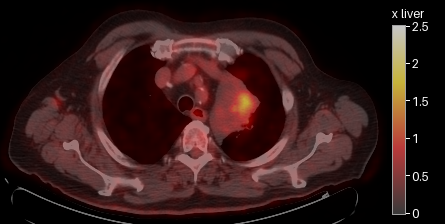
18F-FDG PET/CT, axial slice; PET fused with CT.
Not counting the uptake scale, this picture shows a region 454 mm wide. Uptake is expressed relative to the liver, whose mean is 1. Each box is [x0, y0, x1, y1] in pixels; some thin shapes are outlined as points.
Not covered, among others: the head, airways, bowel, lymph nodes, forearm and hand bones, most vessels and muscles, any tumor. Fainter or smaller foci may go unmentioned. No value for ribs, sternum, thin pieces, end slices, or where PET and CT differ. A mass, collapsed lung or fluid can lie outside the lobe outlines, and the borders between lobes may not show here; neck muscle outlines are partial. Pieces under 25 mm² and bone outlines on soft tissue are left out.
Thoracic level.
Outlined structures:
Left upper lobe: [221, 56, 283, 159]; mean uptake 0.2 times the liver's
Right upper lobe: [103, 48, 190, 162]; mean uptake 0.2 times the liver's
Aorta: [211, 93, 248, 134]; mean uptake 0.8 times the liver's
Left deep back muscles: [200, 164, 226, 184]; mean uptake 0.3 times the liver's
Right deep back muscles: [164, 165, 192, 188]; mean uptake 0.3 times the liver's
Left scapula: outline 320,132 331,134 331,138 327,142 321,142 299,165 297,174 304,181 304,185 295,186 290,173 285,169 262,173 257,179 254,178 259,169 267,170 304,158 312,150 316,135
Right scapula: outline 73,140 77,141 82,158 92,167 110,176 138,178 141,188 138,190 132,184 118,182 109,194 101,194 99,192 105,185 102,177 87,166 74,149 64,147 65,142
Sternum: [168, 38, 222, 57]
Vertebrae (parts of two levels): [189, 122, 201, 126] and [176, 126, 212, 178]; mean uptake 0.6 times the liver's
Right ribs: outline 121,52 105,88 99,91 100,81 105,70 and outline 101,133 132,167 117,161 109,153 101,140 99,135
Left ribs: [283, 89, 292, 111] and outline 282,140 284,144 272,158 253,166 242,165 266,153